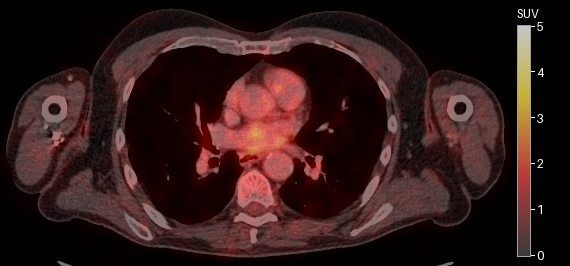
FDG PET/CT, transverse slice; PET fused with CT.
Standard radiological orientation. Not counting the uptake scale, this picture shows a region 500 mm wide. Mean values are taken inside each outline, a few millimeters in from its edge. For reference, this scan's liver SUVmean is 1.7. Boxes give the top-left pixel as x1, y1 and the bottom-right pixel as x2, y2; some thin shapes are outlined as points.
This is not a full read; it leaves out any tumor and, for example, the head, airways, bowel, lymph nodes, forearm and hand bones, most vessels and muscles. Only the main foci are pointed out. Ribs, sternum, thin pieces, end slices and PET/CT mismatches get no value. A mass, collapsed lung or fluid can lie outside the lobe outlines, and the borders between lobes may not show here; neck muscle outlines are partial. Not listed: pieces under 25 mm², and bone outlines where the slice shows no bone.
Thoracic level.
Structures:
- Lower lobe of the left lung: x1=280 y1=146 x2=377 y2=216; mean SUV 0.4, well below the liver
- Lower lobe of the right lung: x1=129 y1=131 x2=242 y2=222; mean SUV 0.3, well below the liver
- Middle lobe of the right lung: x1=126 y1=62 x2=225 y2=153; mean SUV 0.3, well below the liver
- Upper lobe of the left lung: x1=264 y1=43 x2=385 y2=155; mean SUV 0.3, well below the liver
- Upper lobe of the right lung: x1=144 y1=46 x2=260 y2=90; mean SUV 0.3, well below the liver
- Left atrium: x1=238 y1=123 x2=282 y2=148; mean SUV 2.1, above the liver
- Right atrium: x1=223 y1=83 x2=237 y2=107
- Aorta: x1=240 y1=85 x2=274 y2=118 and x1=263 y1=151 x2=293 y2=179; mean SUV 1.4, below the liver
- Right ventricular outflow tract where it becomes the main pulmonary artery: x1=266 y1=69 x2=303 y2=107; mean SUV 1.4, below the liver
- Left paraspinal muscles: x1=260 y1=225 x2=303 y2=242; mean SUV 0.7
- Right paraspinal muscles: x1=214 y1=223 x2=248 y2=244; mean SUV 0.7
- Left humerus: x1=447 y1=95 x2=472 y2=121; mean SUV 0.3
- Right humerus: x1=42 y1=95 x2=66 y2=122; mean SUV 0.4
- Left scapula: outline 385,204 389,204 392,207 382,219 362,229 355,235 351,234 353,230 367,223
- Right scapula: x1=126 y1=216 x2=151 y2=239
- Sternum: x1=239 y1=41 x2=271 y2=54
- Vertebrae (parts of two levels): x1=238 y1=171 x2=273 y2=207 and x1=234 y1=213 x2=276 y2=225 and x1=251 y1=228 x2=256 y2=241; mean SUV 1.5
- Right ribs: x1=163 y1=43 x2=175 y2=52 and x1=123 y1=79 x2=133 y2=101 and x1=117 y1=129 x2=123 y2=150 and x1=124 y1=166 x2=136 y2=189 and x1=144 y1=205 x2=171 y2=229
- Left ribs: x1=328 y1=40 x2=360 y2=62 and x1=378 y1=80 x2=388 y2=98 and x1=388 y1=117 x2=396 y2=132 and x1=380 y1=146 x2=390 y2=165 and x1=358 y1=177 x2=377 y2=207